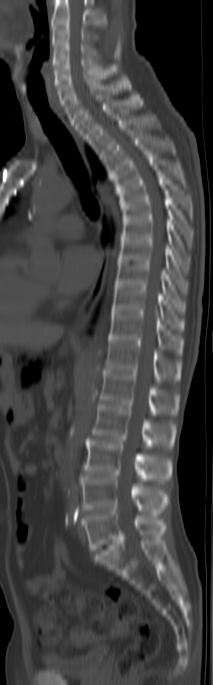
CT, side view through the middle of the spine, bone window.
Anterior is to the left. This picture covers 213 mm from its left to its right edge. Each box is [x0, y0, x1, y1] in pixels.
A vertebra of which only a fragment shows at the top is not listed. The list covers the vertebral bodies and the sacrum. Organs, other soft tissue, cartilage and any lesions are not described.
Vertebral levels from the top down:
- C2: [51, 0, 69, 24] (only partly shown)
- C3: [51, 25, 69, 44]
- C4: [53, 45, 68, 64]
- C5: [55, 65, 70, 81]
- C6: [59, 85, 75, 99]
- C7: [66, 100, 83, 119]
- T1: [78, 118, 96, 135]
- T2: [92, 133, 113, 151]
- T3: [103, 150, 128, 174]
- T4: [115, 168, 138, 189]
- T5: [119, 185, 145, 204]
- T6: [123, 205, 151, 219]
- T7: [123, 220, 152, 239]
- T8: [119, 240, 151, 264]
- T9: [117, 265, 149, 284]
- T10: [114, 285, 145, 314]
- T11: [110, 315, 142, 339]
- T12: [106, 345, 137, 369]
- L1: [101, 375, 135, 404]
- L2: [92, 410, 129, 439]
- L3: [84, 445, 121, 474]
- L4: [82, 480, 116, 509]
- L5: [85, 514, 118, 546]
- Sacrum and coccyx: [95, 535, 190, 674]